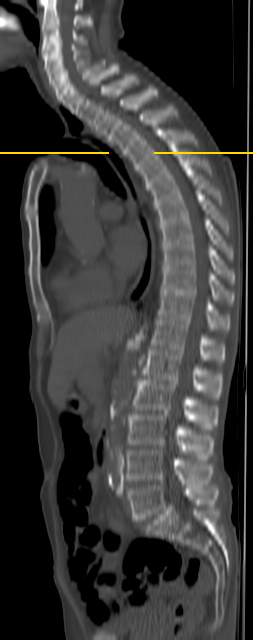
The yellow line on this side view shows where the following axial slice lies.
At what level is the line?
The line crosses the T4 vertebral body.
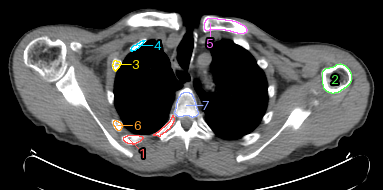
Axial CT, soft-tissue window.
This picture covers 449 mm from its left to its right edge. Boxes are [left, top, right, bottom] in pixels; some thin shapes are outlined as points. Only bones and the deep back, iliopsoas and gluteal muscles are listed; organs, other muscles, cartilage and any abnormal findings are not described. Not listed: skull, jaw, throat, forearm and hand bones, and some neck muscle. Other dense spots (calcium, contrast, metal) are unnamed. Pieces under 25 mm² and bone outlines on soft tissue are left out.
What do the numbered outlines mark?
1: right 5th rib
2: left humerus
3: right 2nd rib
4: right 1st rib
5: left clavicle
6: right 4th rib
7: T4 vertebra
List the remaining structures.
Part of T5: outline 177,122 184,132 187,132 195,122 207,138 195,135 188,141 186,147 185,141 177,135 162,140
Left 1st rib: [234, 39, 248, 49]
Left 2nd rib: [258, 60, 266, 68]
Left 3rd rib: [268, 86, 273, 96]
Left 4th rib: [263, 112, 271, 122]
Left 5th rib: [242, 134, 258, 144] and [198, 118, 211, 134]
Right 3rd rib: [108, 92, 113, 103]
Right clavicle: [127, 13, 176, 26]
Right humerus: [24, 37, 67, 80]
Left scapula: outline 297,108 309,112 297,127 283,131 252,157 238,159 239,155 255,151 270,139
Right scapula: outline 71,66 88,107 105,130 130,155 116,148 93,118 80,105 69,101 58,88 57,81 and [71, 43, 79, 49]
Left deep back muscles: [190, 138, 213, 158]
Right deep back muscles: [159, 137, 184, 158]